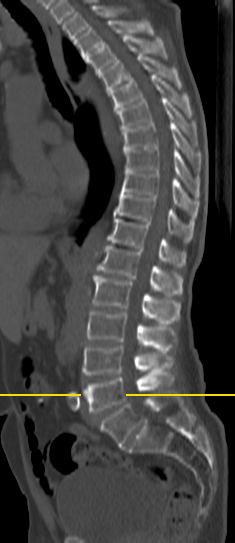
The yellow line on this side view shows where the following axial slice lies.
The line crosses the L5 vertebral body.
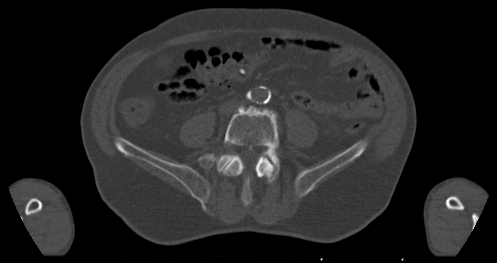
Transverse CT slice, bone window.
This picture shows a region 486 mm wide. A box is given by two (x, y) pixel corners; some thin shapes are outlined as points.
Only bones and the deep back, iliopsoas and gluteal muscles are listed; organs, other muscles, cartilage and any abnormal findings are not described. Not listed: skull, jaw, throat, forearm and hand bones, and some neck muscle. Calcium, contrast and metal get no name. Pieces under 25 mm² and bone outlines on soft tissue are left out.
[{"structure": "L5 vertebra", "location": "(225, 107)-(277, 151) and (255, 157)-(274, 176) and (223, 157)-(242, 176)"}, {"structure": "left ilium", "location": "outline (365, 138) (367, 146) (359, 156) (332, 169) (298, 199) (294, 188) (298, 173) (325, 163)"}, {"structure": "right ilium", "location": "outline (114, 137) (124, 138) (161, 160) (185, 164) (196, 170) (210, 186) (205, 209) (171, 174) (115, 148)"}, {"structure": "sacrum", "location": "(198, 153)-(215, 168) and (269, 157)-(277, 166)"}, {"structure": "left deep back muscles", "location": "(254, 183)-(293, 222)"}, {"structure": "right deep back muscles", "location": "(212, 175)-(241, 220)"}, {"structure": "right gluteus medius", "location": "outline (134, 160) (144, 161) (168, 173) (181, 184) (182, 189) (172, 188) (150, 172) (135, 165)"}, {"structure": "left psoas", "location": "(286, 110)-(314, 146)"}, {"structure": "right psoas", "location": "(180, 113)-(214, 146)"}]